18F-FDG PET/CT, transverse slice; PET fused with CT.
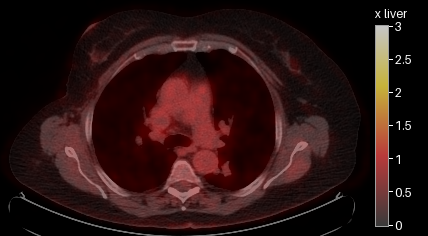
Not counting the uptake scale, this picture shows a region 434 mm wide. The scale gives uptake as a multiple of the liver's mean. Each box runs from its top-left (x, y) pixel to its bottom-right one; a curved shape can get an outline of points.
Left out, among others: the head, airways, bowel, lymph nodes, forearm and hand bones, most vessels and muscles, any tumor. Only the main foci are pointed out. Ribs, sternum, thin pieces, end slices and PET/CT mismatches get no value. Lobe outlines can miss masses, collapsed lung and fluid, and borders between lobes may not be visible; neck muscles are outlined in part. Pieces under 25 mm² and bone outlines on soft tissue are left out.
The slice passes through the chest.
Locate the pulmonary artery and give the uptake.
At (186, 88) to (217, 147); mean uptake 0.8 times the liver's.
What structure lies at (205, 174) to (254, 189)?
Left lower lobe.
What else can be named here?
Right deep back muscles: (150, 196) to (178, 208); mean uptake 0.4 times the liver's
Left upper lobe: (198, 51) to (274, 176); mean uptake 0.2 times the liver's
Left scapula: (264, 142) to (306, 187)
Right scapula: (65, 147) to (105, 197)
Sternum: (172, 40) to (196, 50)
Right ribs: (114, 54) to (136, 75) and (86, 111) to (92, 141) and outline (97, 170) (101, 170) (127, 195) (121, 195) (111, 189) (103, 181) and (163, 178) to (170, 188)
Left deep back muscles: (189, 195) to (216, 208); mean uptake 0.4 times the liver's
Right upper lobe: (92, 53) to (183, 190); mean uptake 0.3 times the liver's
Left ribs: (234, 48) to (260, 74) and (276, 116) to (281, 148) and (235, 175) to (263, 196) and (196, 178) to (202, 186)
Vertebra: (170, 161) to (195, 181) and (168, 188) to (198, 201); mean uptake 0.6 times the liver's
Aorta: (161, 79) to (188, 111) and (193, 150) to (217, 174); mean uptake 0.8 times the liver's